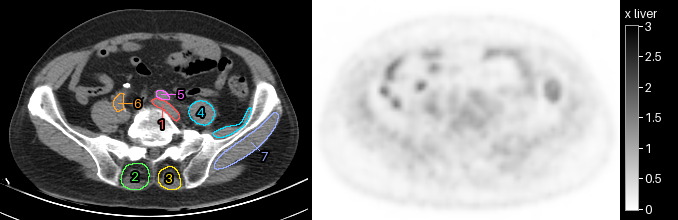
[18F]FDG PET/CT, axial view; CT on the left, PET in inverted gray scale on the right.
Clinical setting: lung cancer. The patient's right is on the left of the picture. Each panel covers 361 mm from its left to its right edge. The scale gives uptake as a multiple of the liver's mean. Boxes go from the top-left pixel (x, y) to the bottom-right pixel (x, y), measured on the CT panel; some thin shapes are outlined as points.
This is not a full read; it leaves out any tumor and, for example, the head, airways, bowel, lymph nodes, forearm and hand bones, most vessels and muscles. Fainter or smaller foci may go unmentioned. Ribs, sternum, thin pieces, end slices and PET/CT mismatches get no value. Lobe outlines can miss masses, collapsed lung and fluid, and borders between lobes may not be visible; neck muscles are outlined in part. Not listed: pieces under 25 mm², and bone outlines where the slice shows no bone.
Pelvis.
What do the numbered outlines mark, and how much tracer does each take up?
1: left iliac vein
2: right deep back muscles, mean uptake 0.3 times the liver's
3: left deep back muscles, mean uptake 0.4 times the liver's
4: left psoas and iliacus, mean uptake 0.4 times the liver's
5: left iliac artery
6: right iliac artery
7: left gluteus medius, mean uptake 0.3 times the liver's
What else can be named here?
Right iliac vein: (118, 109) to (129, 121)
Left gluteus maximus: (209, 166) to (241, 182)
Right gluteus maximus: (84, 173) to (95, 179)
Right gluteus medius: outline (34, 118) (44, 121) (85, 151) (92, 158) (94, 167) (87, 168) (48, 146) (36, 132); mean uptake 0.4 times the liver's
Right psoas: (93, 102) to (117, 130); mean uptake 0.4 times the liver's
Right iliacus: (78, 128) to (93, 135)
Left ilium: outline (262, 82) (272, 86) (277, 103) (256, 126) (215, 155) (207, 176) (200, 184) (186, 187) (184, 170) (203, 148) (208, 135) (214, 140) (222, 140) (243, 127) (251, 116) (255, 95); mean uptake 0.5 times the liver's
Right ilium: outline (42, 86) (50, 88) (60, 117) (71, 129) (88, 138) (100, 138) (102, 146) (119, 169) (116, 184) (106, 182) (98, 176) (97, 164) (84, 147) (51, 123) (31, 113) (28, 107) (30, 98) (35, 89); mean uptake 0.5 times the liver's
Sacrum: outline (187, 131) (205, 135) (204, 144) (182, 159) (167, 156) (153, 163) (169, 147) (179, 146) (185, 140) and (101, 136) to (144, 159) and (143, 139) to (169, 145); mean uptake 0.6 times the liver's
Vertebra: (130, 111) to (178, 138); mean uptake 0.8 times the liver's